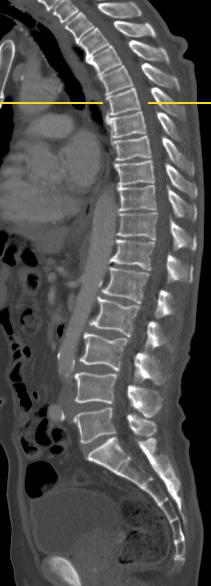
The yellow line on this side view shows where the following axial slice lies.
The slice is at T6.
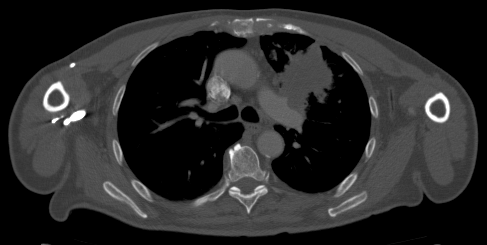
Axial CT, bone window.
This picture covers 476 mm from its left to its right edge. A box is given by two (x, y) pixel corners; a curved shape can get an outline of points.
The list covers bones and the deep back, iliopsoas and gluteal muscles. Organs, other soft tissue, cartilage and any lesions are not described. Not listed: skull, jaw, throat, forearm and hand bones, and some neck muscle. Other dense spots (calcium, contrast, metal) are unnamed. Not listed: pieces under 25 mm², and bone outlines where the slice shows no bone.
[{"structure": "T6 vertebra", "location": "(229, 145)-(265, 181) and outline (263, 188) (266, 188) (265, 193) (257, 197) (248, 213) (246, 206) (229, 193) (229, 189) (239, 192) (243, 196) (248, 196)"}, {"structure": "part of T7", "location": "(230, 186)-(240, 191) and (255, 185)-(265, 190)"}, {"structure": "left 2nd rib", "location": "(293, 26)-(300, 31)"}, {"structure": "left 3rd rib", "location": "(341, 51)-(362, 73)"}, {"structure": "left 4th rib", "location": "(369, 95)-(377, 116)"}, {"structure": "left 5th rib", "location": "(366, 137)-(374, 161)"}, {"structure": "left 6th rib", "location": "(335, 172)-(357, 196)"}, {"structure": "left 7th rib", "location": "(265, 174)-(268, 185)"}, {"structure": "right 3rd rib", "location": "(132, 43)-(159, 64)"}, {"structure": "right 4th rib", "location": "(112, 85)-(125, 114)"}, {"structure": "right 5th rib", "location": "(112, 139)-(122, 164)"}, {"structure": "right 6th rib", "location": "(130, 180)-(151, 201)"}, {"structure": "right 7th rib", "location": "(194, 176)-(230, 205)"}, {"structure": "sternum", "location": "(230, 19)-(259, 36)"}, {"structure": "left humerus", "location": "(425, 91)-(450, 123)"}, {"structure": "right humerus", "location": "(43, 80)-(69, 114)"}, {"structure": "left scapula", "location": "outline (363, 190) (367, 194) (362, 202) (334, 216) (329, 214) (330, 208)"}, {"structure": "right scapula", "location": "outline (106, 180) (129, 196) (146, 216) (139, 215) (127, 203) (111, 196) (103, 186)"}, {"structure": "left deep back muscles", "location": "(255, 197)-(293, 218)"}, {"structure": "right deep back muscles", "location": "(206, 200)-(243, 218)"}]